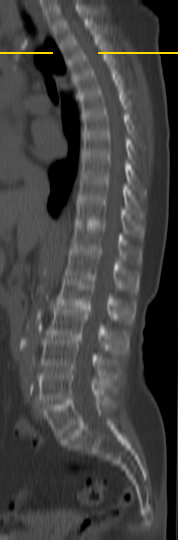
Sagittal CT along the spine; the yellow line, broken over the vertebra, marks the level of the next picture.
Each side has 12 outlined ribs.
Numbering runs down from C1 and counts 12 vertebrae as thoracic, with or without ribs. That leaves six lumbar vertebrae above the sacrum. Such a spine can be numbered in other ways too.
The line crosses the T3 vertebral body.
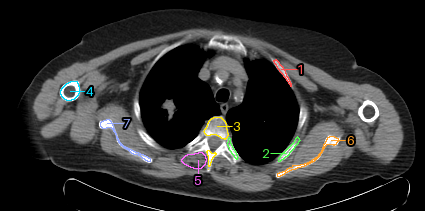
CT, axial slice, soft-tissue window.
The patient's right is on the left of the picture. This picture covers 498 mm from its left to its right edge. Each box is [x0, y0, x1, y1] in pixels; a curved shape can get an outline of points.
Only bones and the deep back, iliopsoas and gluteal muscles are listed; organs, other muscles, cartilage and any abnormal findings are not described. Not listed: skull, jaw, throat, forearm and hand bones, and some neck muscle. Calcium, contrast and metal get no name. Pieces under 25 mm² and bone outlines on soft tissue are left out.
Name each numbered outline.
1: left 2nd rib
2: left 4th rib
3: T3 vertebra
4: right humerus
5: right deep back muscles
6: left scapula
7: right scapula
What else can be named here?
Part of T4: [216, 143, 234, 162] and [189, 139, 208, 153]
Left 3rd rib: [298, 108, 306, 127]
Right 2nd rib: [152, 43, 178, 65]
Right 3rd rib: [135, 103, 139, 117]
Right 4th rib: [139, 131, 155, 146] and [188, 134, 202, 147]
Sternum: [209, 35, 244, 51]
Left humerus: [359, 100, 378, 121]
Left deep back muscles: [214, 157, 235, 174]